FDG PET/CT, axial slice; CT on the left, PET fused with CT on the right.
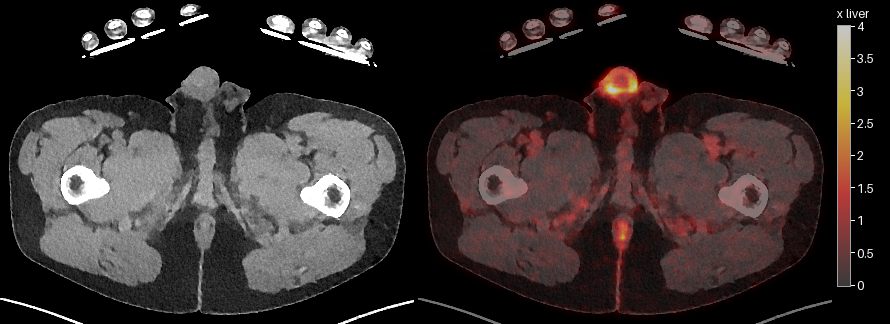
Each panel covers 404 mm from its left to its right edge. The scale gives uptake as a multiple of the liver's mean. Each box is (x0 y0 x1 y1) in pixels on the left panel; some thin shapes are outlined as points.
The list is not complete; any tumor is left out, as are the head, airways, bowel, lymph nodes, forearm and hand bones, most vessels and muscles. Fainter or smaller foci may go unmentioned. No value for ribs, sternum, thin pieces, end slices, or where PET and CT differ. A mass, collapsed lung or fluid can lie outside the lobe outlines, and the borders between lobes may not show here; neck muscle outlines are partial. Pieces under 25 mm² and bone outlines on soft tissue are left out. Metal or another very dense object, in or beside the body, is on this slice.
Upper thighs.
On this slice:
- Left gluteus maximus: (249 227 360 289); about 0.3 x liver
- Right gluteus maximus: (49 216 157 282); about 0.3 x liver
- Left femur: (302 174 350 217); about 0.3 x liver
- Right femur: (61 165 109 203); about 0.3 x liver
A focus of increased uptake lies in the region below the hip bones, near the midline, at (186 74 220 95); peak above the display maximum of 4 x liver.